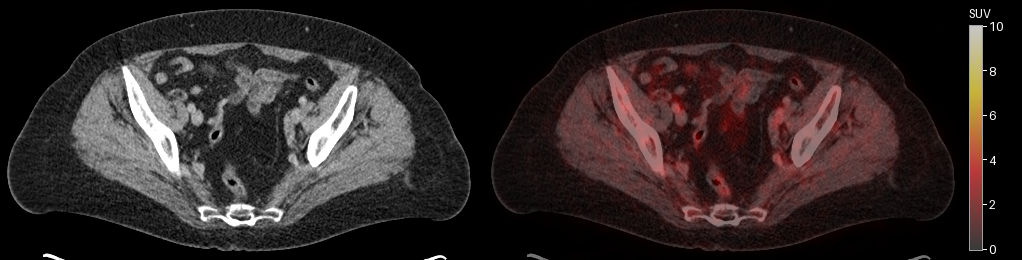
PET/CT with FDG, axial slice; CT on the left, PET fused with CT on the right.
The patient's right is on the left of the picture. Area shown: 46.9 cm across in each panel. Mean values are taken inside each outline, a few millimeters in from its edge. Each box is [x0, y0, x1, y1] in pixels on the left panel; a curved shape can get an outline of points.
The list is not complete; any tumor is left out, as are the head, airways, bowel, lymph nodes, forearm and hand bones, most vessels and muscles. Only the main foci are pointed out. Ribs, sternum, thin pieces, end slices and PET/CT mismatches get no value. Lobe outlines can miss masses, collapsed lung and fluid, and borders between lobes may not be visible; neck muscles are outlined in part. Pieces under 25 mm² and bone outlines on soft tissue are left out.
Pelvis.
Left iliac artery at [299, 96, 306, 104]. Right iliac artery at [187, 103, 195, 112]. Left iliac vein: [290, 108, 300, 124]. Right iliac vein at [191, 109, 203, 124]. The left gluteus maximus is at outline 375,162 394,163 397,170 383,181 331,196 300,218 287,218 290,206 314,185, SUVmean 0.8. Right gluteus maximus, outline 85,151 103,154 163,180 189,199 197,211 198,221 190,224 161,202 96,172 82,158, SUVmean 0.8. The left gluteus medius is at [325, 91, 410, 173], SUVmean 1.2. Right gluteus medius, [76, 85, 161, 170], SUVmean 1.0. Left gluteus minimus outline 367,86 377,89 377,96 370,105 366,122 338,148 339,139 355,116 359,93: SUVmean 1.2. The right gluteus minimus is at outline 116,76 123,83 130,112 152,144 145,144 114,107 108,85, SUVmean 1.0. Left iliopsoas outline 344,73 354,74 354,81 344,89 332,112 317,128 305,127 299,119 301,106 317,102 331,83: SUVmean 1.1. Right iliopsoas, [136, 73, 186, 128], SUVmean 1.1. Left hip bone, [308, 86, 357, 165], SUVmean 1.2. The right hip bone is at outline 124,66 140,88 150,112 173,134 177,145 178,173 168,168 153,140 134,116, SUVmean 1.8. Sacrum, [199, 205, 281, 225], SUVmean 1.1.